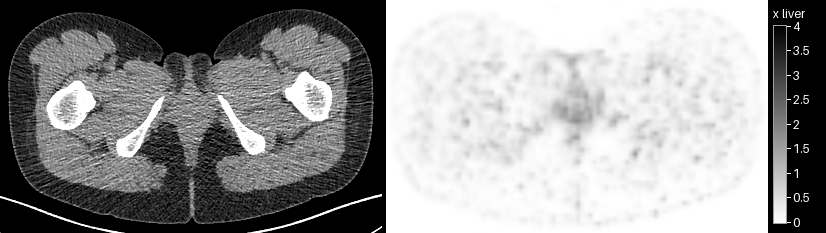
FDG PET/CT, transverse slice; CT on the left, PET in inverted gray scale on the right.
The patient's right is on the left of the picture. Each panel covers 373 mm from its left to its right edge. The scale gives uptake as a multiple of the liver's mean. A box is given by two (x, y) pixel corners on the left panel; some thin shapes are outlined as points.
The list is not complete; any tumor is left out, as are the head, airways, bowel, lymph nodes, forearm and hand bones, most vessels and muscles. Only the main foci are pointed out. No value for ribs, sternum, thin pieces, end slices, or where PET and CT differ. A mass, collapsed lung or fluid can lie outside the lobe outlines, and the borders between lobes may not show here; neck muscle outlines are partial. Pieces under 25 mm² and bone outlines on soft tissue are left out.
Pelvis.
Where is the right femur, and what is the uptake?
At (46, 80)-(95, 129); about 0.3 x liver.
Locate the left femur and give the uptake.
At (285, 72)-(332, 121); about 0.3 x liver.
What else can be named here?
Right gluteus maximus: (37, 129)-(164, 189); about 0.2 x liver
Left ischiopubic ramus and ischium: outline (218, 95) (226, 99) (235, 117) (245, 127) (263, 136) (263, 151) (250, 154) (244, 148) (219, 105); about 0.4 x liver
Left gluteus maximus: (219, 124)-(343, 191); about 0.2 x liver
Right ischiopubic ramus and ischium: outline (161, 96) (164, 96) (163, 103) (144, 132) (137, 151) (130, 157) (119, 155) (116, 149) (118, 139) (137, 129); about 0.5 x liver